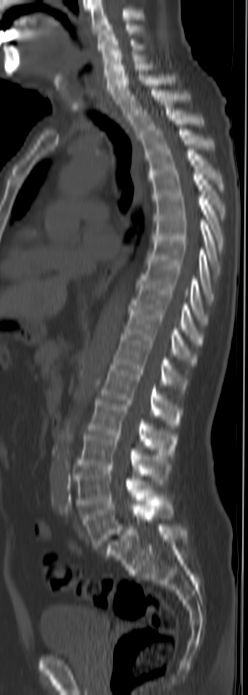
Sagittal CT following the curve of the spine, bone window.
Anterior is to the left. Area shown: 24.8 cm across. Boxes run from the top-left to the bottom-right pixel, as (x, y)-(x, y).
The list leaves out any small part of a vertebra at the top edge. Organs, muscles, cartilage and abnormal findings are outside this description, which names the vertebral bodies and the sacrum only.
The vertebral bodies shown are:
- C2: (89, 0)-(108, 34) (only partly shown)
- C3: (97, 29)-(114, 44)
- C4: (102, 43)-(118, 56)
- C5: (104, 55)-(121, 69)
- C6: (106, 70)-(127, 85)
- C7: (112, 85)-(129, 100)
- T1: (123, 99)-(141, 115)
- T2: (133, 114)-(152, 134)
- T3: (143, 130)-(165, 151)
- T4: (149, 150)-(173, 174)
- T5: (152, 175)-(179, 194)
- T6: (157, 195)-(184, 219)
- T7: (156, 220)-(185, 239)
- T8: (152, 240)-(185, 264)
- T9: (146, 265)-(179, 289)
- T10: (137, 285)-(169, 314)
- T11: (126, 310)-(162, 339)
- T12: (115, 340)-(149, 369)
- L1: (103, 369)-(138, 399)
- L2: (90, 400)-(127, 434)
- L3: (81, 435)-(115, 469)
- L4: (77, 475)-(110, 504)
- L5: (83, 505)-(119, 544)
- Sacrum and coccyx: (106, 525)-(201, 684)